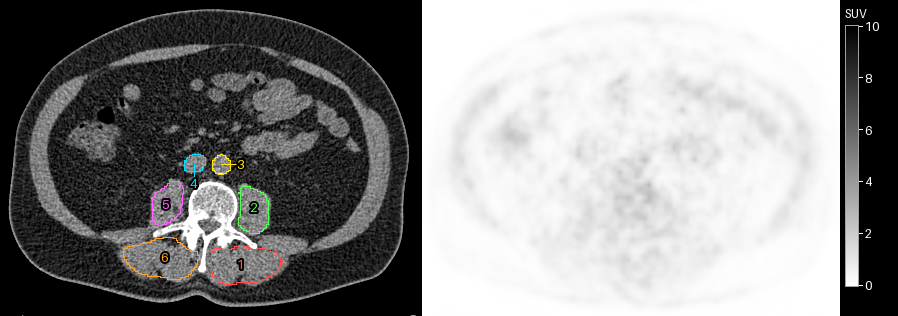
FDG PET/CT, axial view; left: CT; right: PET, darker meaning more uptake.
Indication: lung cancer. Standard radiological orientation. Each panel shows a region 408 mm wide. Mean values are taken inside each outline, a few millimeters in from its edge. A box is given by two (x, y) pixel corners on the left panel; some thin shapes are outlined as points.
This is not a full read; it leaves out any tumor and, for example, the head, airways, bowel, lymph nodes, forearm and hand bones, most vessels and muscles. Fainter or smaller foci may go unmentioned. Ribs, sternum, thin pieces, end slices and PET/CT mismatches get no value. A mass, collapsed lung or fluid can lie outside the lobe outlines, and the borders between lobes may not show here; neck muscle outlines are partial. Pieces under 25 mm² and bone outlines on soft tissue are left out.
Abdomen.
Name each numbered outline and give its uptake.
1: left paraspinal muscles, mean SUV 0.8
2: left psoas muscle, mean SUV 1.0
3: aorta, mean SUV 1.5
4: IVC, mean SUV 1.1
5: right psoas muscle, mean SUV 0.9
6: right paraspinal muscles, mean SUV 0.6
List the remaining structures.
Vertebrae (parts of two levels): outline (206, 181) (231, 189) (236, 198) (231, 227) (256, 247) (237, 237) (223, 245) (219, 236) (211, 237) (203, 257) (205, 270) (200, 271) (204, 247) (202, 233) (194, 233) (189, 244) (187, 237) (181, 236) (183, 231) (180, 228) (159, 236) (154, 236) (154, 232) (185, 221) (189, 216) (192, 191) and (189, 234)-(197, 248); mean SUV 1.6